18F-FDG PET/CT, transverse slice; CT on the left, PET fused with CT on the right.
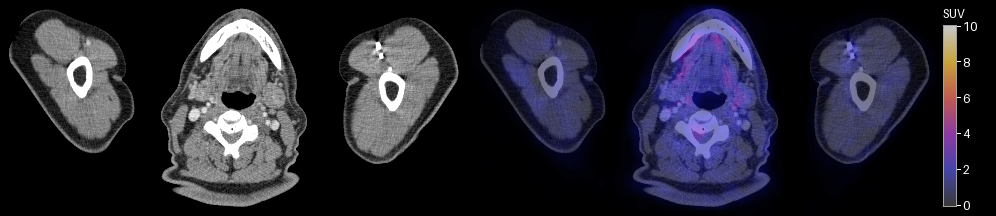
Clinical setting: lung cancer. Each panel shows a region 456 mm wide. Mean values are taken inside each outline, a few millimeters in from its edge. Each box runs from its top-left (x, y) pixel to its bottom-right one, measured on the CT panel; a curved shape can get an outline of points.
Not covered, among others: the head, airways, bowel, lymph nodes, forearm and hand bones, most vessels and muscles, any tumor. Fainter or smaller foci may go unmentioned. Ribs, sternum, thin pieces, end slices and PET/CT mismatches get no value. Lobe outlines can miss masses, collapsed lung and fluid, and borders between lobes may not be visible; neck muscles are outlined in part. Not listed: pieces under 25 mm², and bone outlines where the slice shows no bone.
Level of the middle cervical spine.
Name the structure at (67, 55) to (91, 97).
Right humerus, SUVmean about 0.7.
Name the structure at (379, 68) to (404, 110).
Left humerus, SUVmean about 0.4.
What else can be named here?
Cervical vertebrae (parts of two levels): (223, 110) to (239, 119) and (205, 117) to (258, 159)